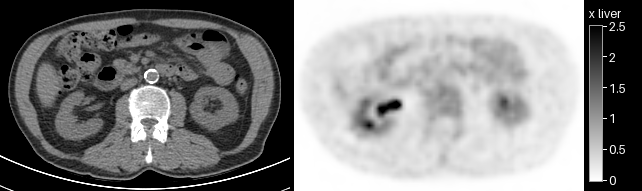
PET/CT with FDG, transverse slice; CT on the left, PET in inverted gray scale on the right.
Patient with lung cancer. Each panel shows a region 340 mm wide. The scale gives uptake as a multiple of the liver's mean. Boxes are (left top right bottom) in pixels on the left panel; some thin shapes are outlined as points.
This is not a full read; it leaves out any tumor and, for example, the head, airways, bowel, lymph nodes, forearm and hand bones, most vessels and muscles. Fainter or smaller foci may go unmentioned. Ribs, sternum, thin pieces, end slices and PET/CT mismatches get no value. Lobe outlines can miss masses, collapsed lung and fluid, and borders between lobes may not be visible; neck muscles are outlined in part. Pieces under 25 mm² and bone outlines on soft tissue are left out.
The slice passes through the abdomen.
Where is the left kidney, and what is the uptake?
At (189 86 237 129); mean uptake 0.9 times the liver's.
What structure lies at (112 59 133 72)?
Pancreas.
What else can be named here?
Left psoas: (170 92 184 125); mean uptake 0.3 times the liver's
Inferior vena cava: (120 77 137 89)
Vertebrae (parts of two levels): (130 86 169 141) and (137 130 145 139) and (153 130 160 139) and (146 151 150 162); mean uptake 1.0 times the liver's
Right deep back muscles: (87 137 143 170); mean uptake 0.3 times the liver's
Aorta: (144 68 159 83)
Right psoas: (115 98 126 126)
Liver: (37 63 58 106)
Right kidney: (55 91 102 139); mean uptake 1.3 times the liver's
Left deep back muscles: (155 135 214 167); mean uptake 0.3 times the liver's
Increased uptake in or close to the right kidney lies at (72 123 77 127) and (84 101 106 113); brightest of these: peak over 2.5 x liver, where the scale ends.